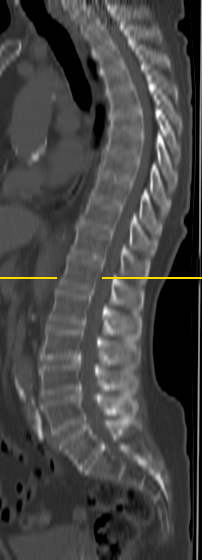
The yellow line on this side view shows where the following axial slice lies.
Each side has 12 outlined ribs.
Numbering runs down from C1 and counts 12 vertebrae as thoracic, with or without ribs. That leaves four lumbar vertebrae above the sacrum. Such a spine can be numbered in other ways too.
The line runs through the body of T12.
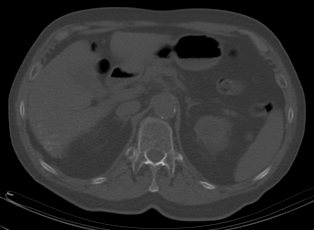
Transverse CT slice, bone window.
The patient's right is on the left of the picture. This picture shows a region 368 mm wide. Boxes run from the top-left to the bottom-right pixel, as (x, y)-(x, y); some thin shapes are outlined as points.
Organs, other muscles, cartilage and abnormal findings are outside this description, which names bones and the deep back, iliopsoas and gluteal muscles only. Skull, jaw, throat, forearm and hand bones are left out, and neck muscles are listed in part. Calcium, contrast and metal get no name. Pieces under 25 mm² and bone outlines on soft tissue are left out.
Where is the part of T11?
At (149, 179)-(157, 191).
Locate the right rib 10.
At (41, 161)-(56, 173).
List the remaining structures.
Left rib 10: (254, 167)-(269, 180)
Left rib 8: (278, 76)-(286, 86)
Left rib 11: (200, 182)-(215, 188)
Right rib 12: (126, 149)-(134, 158)
Right rib 11: (92, 177)-(105, 183)
Right paraspinal muscles: (93, 171)-(146, 198)
T12: (132, 118)-(174, 176)
Right rib 9: (20, 102)-(23, 116)
Right rib 8: (29, 66)-(36, 78)
Left rib 9: (288, 109)-(292, 122)
Left paraspinal muscles: (161, 173)-(214, 203)
Left rib 12: (177, 154)-(185, 162)